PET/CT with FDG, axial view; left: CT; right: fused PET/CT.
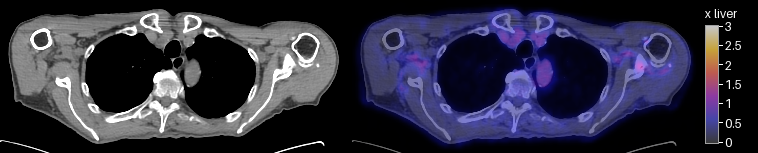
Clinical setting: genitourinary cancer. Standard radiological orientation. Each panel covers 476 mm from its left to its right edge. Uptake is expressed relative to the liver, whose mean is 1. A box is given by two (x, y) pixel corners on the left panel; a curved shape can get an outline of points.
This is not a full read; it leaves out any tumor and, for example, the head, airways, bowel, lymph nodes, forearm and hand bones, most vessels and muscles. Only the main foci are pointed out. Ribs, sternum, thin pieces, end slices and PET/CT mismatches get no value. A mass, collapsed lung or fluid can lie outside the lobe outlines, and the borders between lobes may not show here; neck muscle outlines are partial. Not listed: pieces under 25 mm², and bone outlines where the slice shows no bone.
Chest.
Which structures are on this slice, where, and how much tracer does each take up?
Anatomy and uptake:
- Left lower lobe: (189, 102)-(226, 116)
- Left upper lobe: (180, 36)-(253, 112); mean uptake 0.2 times the liver's
- Right upper lobe: (87, 35)-(170, 111); mean uptake 0.1 times the liver's
- Left deep back muscles: (167, 112)-(188, 126); mean uptake 0.5 times the liver's
- Right deep back muscles: (140, 112)-(159, 126); mean uptake 0.5 times the liver's
- Left clavicle: (183, 15)-(201, 32); mean uptake 0.4 times the liver's
- Right clavicle: (139, 13)-(161, 31); mean uptake 0.4 times the liver's
- Left humerus: (292, 33)-(318, 67); mean uptake 0.2 times the liver's
- Right humerus: (30, 28)-(51, 49); mean uptake 0.2 times the liver's
- Left scapula: outline (287, 54) (295, 66) (288, 76) (274, 83) (268, 101) (238, 132) (242, 124) (254, 115) (269, 96) (274, 71) (282, 67); mean uptake 0.6 times the liver's
- Right scapula: outline (65, 77) (68, 77) (70, 82) (70, 102) (75, 113) (87, 127) (94, 131) (97, 139) (72, 111) (69, 104) (68, 90) (57, 84) (57, 78)
- Vertebrae (parts of three levels): (165, 72)-(176, 77) and (154, 75)-(179, 98) and (149, 101)-(159, 106) and outline (176, 104) (179, 108) (171, 111) (167, 115) (163, 131) (160, 132) (161, 116) (154, 106) (169, 109) and (139, 110)-(150, 117); mean uptake 0.6 times the liver's
- Right ribs: (116, 27)-(135, 35) and (85, 45)-(94, 57) and (82, 83)-(88, 95) and outline (150, 97) (150, 101) (136, 116) (111, 122) (107, 120) (116, 114) (141, 105) and (89, 104)-(99, 112)
- Left ribs: (204, 28)-(223, 37) and (248, 49)-(257, 61) and (247, 86)-(255, 102) and (225, 112)-(239, 121)